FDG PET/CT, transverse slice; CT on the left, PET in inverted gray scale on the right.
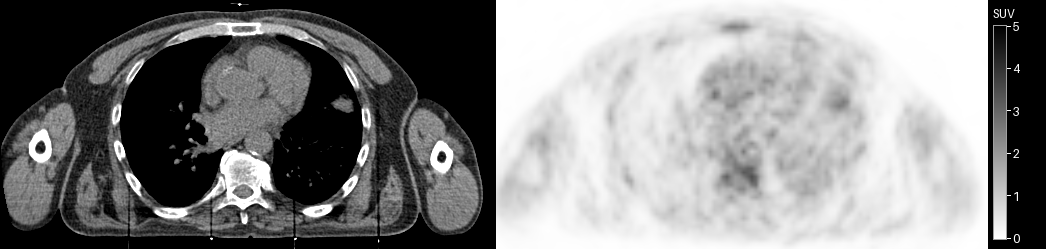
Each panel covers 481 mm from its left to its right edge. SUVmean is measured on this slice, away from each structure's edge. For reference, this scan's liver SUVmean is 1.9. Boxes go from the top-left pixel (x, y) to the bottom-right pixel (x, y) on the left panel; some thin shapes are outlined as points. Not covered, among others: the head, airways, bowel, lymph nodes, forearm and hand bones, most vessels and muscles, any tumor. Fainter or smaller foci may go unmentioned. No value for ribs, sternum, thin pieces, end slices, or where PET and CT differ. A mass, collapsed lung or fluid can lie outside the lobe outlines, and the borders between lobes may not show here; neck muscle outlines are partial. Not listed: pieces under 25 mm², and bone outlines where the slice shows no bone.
Thoracic level.
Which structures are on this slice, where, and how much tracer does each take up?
| Structure | Location | Uptake |
|---|---|---|
| left lower lobe | (272, 121) to (360, 204) | SUVmean 1.2, below the liver |
| right lower lobe | (123, 127) to (222, 206) | SUVmean 0.7, well below the liver |
| right middle lobe | (121, 82) to (200, 135) | SUVmean 0.5, well below the liver |
| left upper lobe | (278, 36) to (360, 129) | SUVmean 1.0, below the liver |
| right upper lobe | outline (223, 36) (228, 37) (227, 41) (208, 59) (199, 81) (161, 90) (146, 98) (131, 115) (121, 120) (127, 91) (147, 60) (166, 48) (189, 40) | SUVmean 0.4, well below the liver |
| myocardium | (261, 57) to (310, 110) | SUVmean 1.4, below the liver |
| left atrium | (209, 99) to (276, 140) | SUVmean 1.3, below the liver |
| right atrium | (200, 64) to (217, 96) | - |
| left ventricle | (272, 73) to (296, 101) | - |
| right ventricle | (234, 44) to (282, 75) | SUVmean 1.1, below the liver |
| aorta | (215, 70) to (251, 100) and (244, 130) to (273, 153) | SUVmean 1.5, below the liver |
| left deep back muscles | (249, 208) to (290, 226) | SUVmean 0.8 |
| right deep back muscles | (195, 208) to (237, 226) | SUVmean 0.8 |
| left humerus | (430, 140) to (452, 173) | SUVmean 0.5 |
| right humerus | (29, 128) to (51, 162) | SUVmean 1.2 |
| sternum | (225, 23) to (261, 35) | - |
| vertebrae (parts of two levels) | (226, 151) to (251, 158) and (212, 154) to (274, 210) and (241, 211) to (247, 223) | SUVmean 2.2 |
| right ribs | (167, 36) to (176, 44) and (126, 60) to (142, 84) and (112, 105) to (120, 124) and (115, 141) to (123, 161) and (126, 173) to (140, 195) and (205, 178) to (224, 200) and (155, 207) to (191, 216) | - |
| left ribs | (309, 37) to (323, 47) and (345, 65) to (357, 87) and (361, 108) to (370, 129) and (357, 145) to (367, 166) and (343, 177) to (356, 196) and (263, 179) to (273, 191) and (303, 205) to (330, 215) | - |